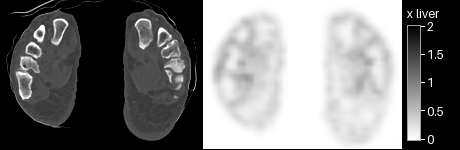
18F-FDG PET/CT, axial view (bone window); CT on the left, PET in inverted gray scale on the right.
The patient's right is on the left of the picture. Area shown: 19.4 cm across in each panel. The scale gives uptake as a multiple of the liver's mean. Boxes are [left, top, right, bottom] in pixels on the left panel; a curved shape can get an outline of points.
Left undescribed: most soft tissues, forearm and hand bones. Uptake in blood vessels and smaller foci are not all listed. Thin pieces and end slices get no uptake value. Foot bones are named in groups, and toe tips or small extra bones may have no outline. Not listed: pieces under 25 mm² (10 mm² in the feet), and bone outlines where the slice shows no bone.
The slice passes through the ankles or feet.
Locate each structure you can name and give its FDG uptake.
| Structure | Location | Uptake |
|---|---|---|
| left metatarsals | [134, 17, 184, 91] | about 0.3 x liver |
| right metatarsals | [15, 25, 46, 99] and [50, 17, 67, 45] | about 0.2 x liver |
| left tarsal bones | [167, 72, 172, 82] | - |